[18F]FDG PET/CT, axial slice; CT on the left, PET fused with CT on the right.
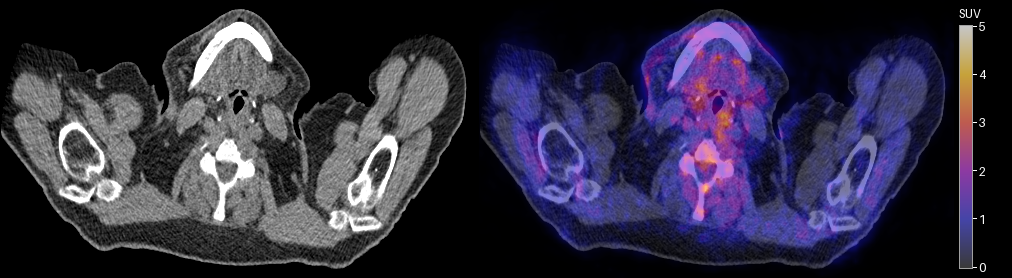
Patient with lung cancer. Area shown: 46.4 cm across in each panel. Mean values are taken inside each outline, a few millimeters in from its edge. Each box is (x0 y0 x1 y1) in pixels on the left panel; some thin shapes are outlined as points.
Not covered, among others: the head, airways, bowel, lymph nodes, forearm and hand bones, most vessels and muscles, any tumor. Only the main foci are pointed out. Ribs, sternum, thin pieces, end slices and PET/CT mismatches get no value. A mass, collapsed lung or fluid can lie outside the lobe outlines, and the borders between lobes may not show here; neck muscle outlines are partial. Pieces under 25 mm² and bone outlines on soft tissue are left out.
Level of the middle cervical spine.
The left deep back muscles (part) are at (229 187 254 220), SUVmean about 1.5. Right deep back muscles (part), (188 187 211 210), SUVmean about 0.9. The left clavicle is at (327 211 347 228). Right clavicle, (97 180 122 200), SUVmean about 1.0. Left humerus, (347 136 396 213), SUVmean about 0.7. The right humerus is at (59 122 104 183), SUVmean about 0.7. The left scapula is at (347 209 380 232), SUVmean about 0.9. Right scapula, (60 184 96 204), SUVmean about 0.8. The cervical vertebrae (parts of three levels) are at (218 139 236 157) and outline 217,151 224,158 233,158 235,153 239,153 241,161 245,162 251,159 253,172 244,172 234,178 238,170 237,162 227,158 221,158 220,160 217,158 and (200 153 217 177) and outline 244,173 253,173 251,175 248,175 247,177 243,177 242,175 240,177 237,177 236,180 225,190 225,192 223,193 223,218 222,220 217,220 214,216 215,211 220,204 220,182 221,184 228,184 237,176 240,176.